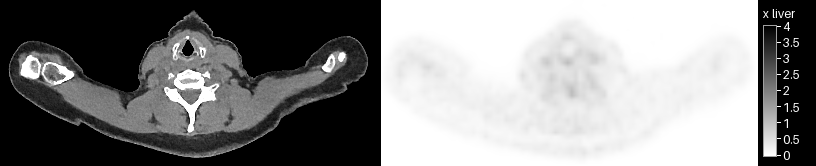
PET/CT with FDG, axial slice; left: CT; right: PET, darker meaning more uptake.
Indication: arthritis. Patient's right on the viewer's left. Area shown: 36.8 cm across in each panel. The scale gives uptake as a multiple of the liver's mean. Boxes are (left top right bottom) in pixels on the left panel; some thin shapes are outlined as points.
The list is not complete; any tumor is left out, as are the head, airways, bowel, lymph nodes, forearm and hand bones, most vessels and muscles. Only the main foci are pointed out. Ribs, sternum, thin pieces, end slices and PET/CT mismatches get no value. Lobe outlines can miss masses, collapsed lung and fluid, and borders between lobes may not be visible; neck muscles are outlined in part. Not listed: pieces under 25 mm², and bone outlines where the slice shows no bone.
Lower neck.
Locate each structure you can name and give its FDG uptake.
Left deep back muscles (part) (198 104 223 129): mean uptake 0.3 times the liver's. Right deep back muscles (part) (158 104 183 129): mean uptake 0.3 times the liver's. The left clavicle is at (316 54 336 71). Right clavicle (44 65 78 81): mean uptake 0.3 times the liver's. The left scapula is at (339 49 356 65). The right scapula is at (19 54 40 93), mean uptake 0.3 times the liver's. The cervical vertebrae (parts of two levels) are at (179 69 198 76) and outline 199,77 204,79 206,86 218,83 221,87 213,92 215,99 200,104 191,118 181,105 171,104 165,99 162,88 172,89 174,79 193,82.